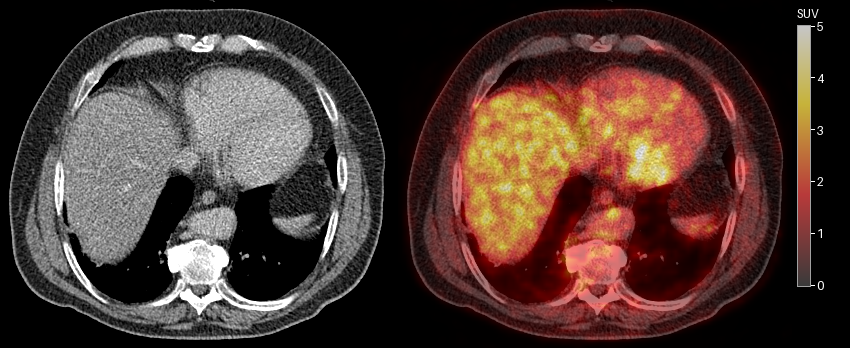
FDG PET/CT, transverse slice; left: CT; right: fused PET/CT.
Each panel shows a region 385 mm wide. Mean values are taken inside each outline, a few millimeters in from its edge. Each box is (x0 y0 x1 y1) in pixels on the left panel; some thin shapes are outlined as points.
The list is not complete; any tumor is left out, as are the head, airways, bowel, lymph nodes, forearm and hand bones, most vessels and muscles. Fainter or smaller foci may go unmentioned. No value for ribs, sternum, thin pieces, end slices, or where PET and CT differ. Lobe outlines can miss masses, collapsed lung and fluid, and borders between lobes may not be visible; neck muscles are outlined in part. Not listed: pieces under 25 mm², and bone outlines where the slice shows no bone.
Lower chest and upper abdomen.
Liver, (65 92 178 260), SUVmean 3.0. The left lower lobe is at (228 186 325 300) and (331 172 336 185), SUVmean 0.6. The right lower lobe is at outline 175,177 187,178 193,188 187,209 165,241 164,256 170,282 161,293 147,300 123,302 103,293 78,263 72,238 76,238 82,253 95,264 121,263 142,239 166,183, SUVmean 0.8. The right middle lobe is at (94 63 117 89). The left upper lobe is at (325 147 336 174). Spleen at (275 215 311 232). The myocardium is at outline 292,100 302,104 313,126 313,137 304,156 274,182 259,186 237,182 231,170 258,172 284,158 302,137 302,123 290,112 275,114 240,137 225,159 219,148 219,133 255,107 272,101, SUVmean 2.2. The right atrium is at (183 117 210 149). Left ventricle, (226 113 302 171), SUVmean 2.6. The right ventricle is at (186 69 296 134), SUVmean 2.2. Aorta (188 207 236 239): SUVmean 2.1. Inferior vena cava (172 147 199 172): SUVmean 2.1. The left deep back muscles are at (206 304 251 323), SUVmean 1.0. The right deep back muscles are at (152 303 193 322), SUVmean 1.1. Sternum: (190 37 213 51). Vertebrae (parts of two levels) at (168 241 227 280) and (180 289 196 297) and (205 289 219 297) and (180 295 219 313). The right ribs are at (74 73 97 108) and (55 163 62 214) and outline 65,244 70,249 94,293 105,302 95,297 78,279 66,256 and (151 280 181 305). The left ribs are at (317 87 338 125) and (337 157 345 192) and (322 213 336 257) and outline 222,280 240,297 257,303 291,299 285,305 273,309 240,307 223,297 219,291.